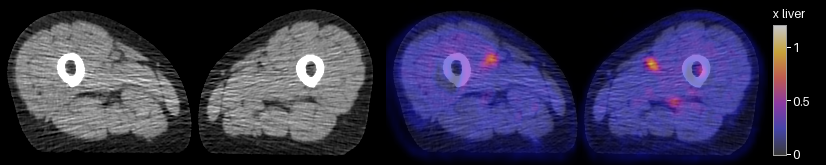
FDG PET/CT, axial view; CT on the left, PET fused with CT on the right.
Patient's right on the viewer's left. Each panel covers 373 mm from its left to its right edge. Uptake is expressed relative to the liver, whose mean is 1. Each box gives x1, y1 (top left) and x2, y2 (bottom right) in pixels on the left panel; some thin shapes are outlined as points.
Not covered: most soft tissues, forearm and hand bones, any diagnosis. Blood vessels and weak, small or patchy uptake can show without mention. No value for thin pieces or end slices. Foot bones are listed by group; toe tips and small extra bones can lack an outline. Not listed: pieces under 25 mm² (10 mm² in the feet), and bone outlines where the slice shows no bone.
The slice passes through the thighs.
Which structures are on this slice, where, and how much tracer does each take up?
Left femur x1=296 y1=54 x2=323 y2=87: mean uptake 0.3 times the liver's. The right femur is at x1=57 y1=53 x2=84 y2=86, mean uptake 0.2 times the liver's.